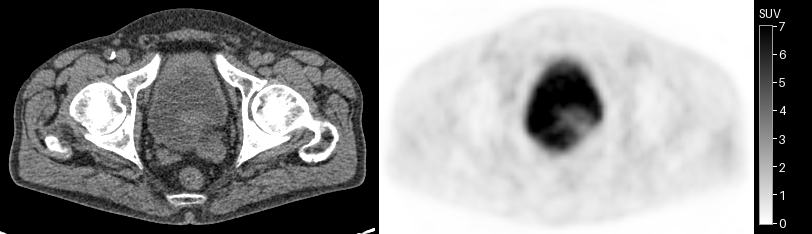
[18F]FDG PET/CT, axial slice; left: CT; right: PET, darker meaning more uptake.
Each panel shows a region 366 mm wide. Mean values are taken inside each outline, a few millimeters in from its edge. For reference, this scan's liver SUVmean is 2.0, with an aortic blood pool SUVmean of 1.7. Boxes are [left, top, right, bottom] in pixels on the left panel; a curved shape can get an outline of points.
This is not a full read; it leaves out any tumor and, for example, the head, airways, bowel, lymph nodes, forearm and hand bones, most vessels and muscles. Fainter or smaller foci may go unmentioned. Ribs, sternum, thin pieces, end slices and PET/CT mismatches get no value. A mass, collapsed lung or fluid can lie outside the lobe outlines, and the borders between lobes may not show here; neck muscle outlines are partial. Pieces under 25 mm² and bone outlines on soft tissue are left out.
The slice passes through the pelvis.
On this slice:
Urinary bladder: [149, 54, 226, 129]; peak above SUV 7, the top of the scale
Left femoral artery: [263, 52, 273, 62]
Right femoral artery: [105, 49, 115, 59]
Left femoral vein: [248, 51, 262, 67]
Right femoral vein: [117, 49, 130, 64]
Left gluteus maximus: outline 346,149 352,152 353,167 342,178 277,191 225,210 214,207 214,202 223,192 237,183 274,169 324,165; SUVmean 0.8
Right gluteus maximus: outline 29,151 57,165 107,172 144,186 161,202 161,210 143,210 90,191 28,178 22,162; SUVmean 0.7
Right gluteus medius: [25, 106, 53, 151]; SUVmean 0.9
Right gluteus minimus: [48, 126, 53, 133]
Left iliopsoas: [271, 59, 305, 87]; SUVmean 0.8
Right iliopsoas: [72, 55, 105, 74]; SUVmean 0.8
Left hip bone around the acetabulum: outline 216,54 221,54 234,68 265,80 264,85 250,95 248,108 251,106 256,121 263,128 287,137 238,165 243,145 242,95 217,70; SUVmean 1.1
Right hip bone around the acetabulum: outline 157,54 161,57 158,73 136,97 133,147 138,155 137,164 116,151 100,147 88,137 91,131 113,128 122,116 123,106 128,104 125,92 112,82 117,77 138,71; SUVmean 1.1
Coccyx or lowest sacrum: [169, 194, 204, 204]
Left femur: [251, 84, 338, 160]; SUVmean 0.6
Right femur: [68, 82, 126, 134] and [46, 136, 66, 152]; SUVmean 0.6
Increased uptake in or close to the urinary bladder lies at [146, 62, 222, 150]; peak above SUV 7, the top of the scale.